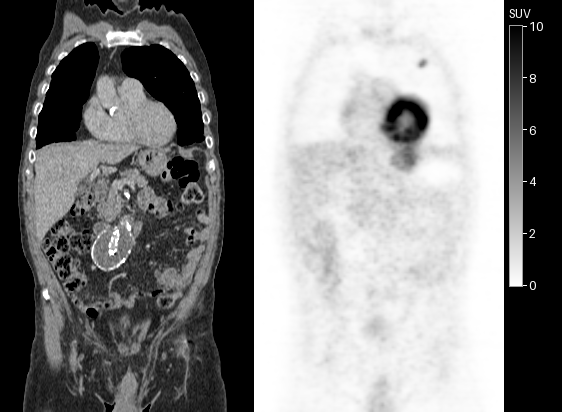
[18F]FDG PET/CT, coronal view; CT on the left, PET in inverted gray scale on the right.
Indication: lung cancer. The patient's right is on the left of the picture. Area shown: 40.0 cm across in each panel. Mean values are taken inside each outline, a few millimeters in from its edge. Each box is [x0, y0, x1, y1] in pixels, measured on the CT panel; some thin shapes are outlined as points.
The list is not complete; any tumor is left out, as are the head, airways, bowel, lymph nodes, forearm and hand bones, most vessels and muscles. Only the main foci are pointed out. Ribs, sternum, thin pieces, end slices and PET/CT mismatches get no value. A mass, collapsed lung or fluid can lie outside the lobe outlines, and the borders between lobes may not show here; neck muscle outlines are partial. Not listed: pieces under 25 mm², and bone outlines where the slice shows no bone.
The plane lies in the front part of the trunk.
Gallbladder at [76, 189, 81, 194]. Liver, [34, 140, 137, 239] and [101, 167, 115, 173], SUVmean 1.8. The left lower lobe is at [196, 140, 201, 141]. The right middle lobe is at [35, 96, 88, 147], SUVmean 0.4, well below the liver. Left upper lobe, [121, 45, 203, 145], SUVmean 0.3, well below the liver. Right upper lobe, [46, 43, 98, 96], SUVmean 0.3, well below the liver. Pancreas, [97, 185, 121, 220] and [120, 169, 147, 186], SUVmean 1.8, similar to the liver. The stomach is at [138, 150, 168, 177], SUVmean 4.2, well above the liver. The myocardium is at [127, 101, 177, 145], SUVmean 8.9, well above the liver. Right atrium, [83, 97, 111, 139], SUVmean 1.8, similar to the liver. Left ventricle [141, 107, 171, 139]: SUVmean 8.0, well above the liver. Right ventricle outline 138,92 142,92 147,100 131,109 126,116 126,126 133,143 112,143 108,141 112,130 112,118 119,118 127,113 127,107 121,94 137,94: SUVmean 2.2, above the liver. Aorta, [94, 219, 130, 267] and [97, 77, 118, 108], SUVmean 0.9, below the liver. Portal and splenic vein at [112, 180, 133, 188] and [89, 169, 99, 181]. Pulmonary artery [117, 77, 141, 93]: SUVmean 1.5, below the liver. Right ilium: [43, 290, 48, 299]. Sternum: [106, 32, 140, 46]. The right ribs are at [75, 41, 85, 46] and [58, 52, 66, 59] and [48, 66, 55, 74] and [42, 84, 48, 93] and [34, 103, 41, 113] and [30, 127, 36, 138] and [29, 152, 34, 162]. The left ribs are at [160, 43, 167, 48] and [178, 56, 185, 63] and [190, 73, 196, 80] and [197, 92, 203, 102] and [202, 114, 209, 123] and [205, 137, 210, 147] and [210, 161, 214, 169].
A focus of increased uptake lies in the left lung field, in or next to the left upper lobe, at [164, 60, 172, 66]; peak SUV 4.8 in this picture.